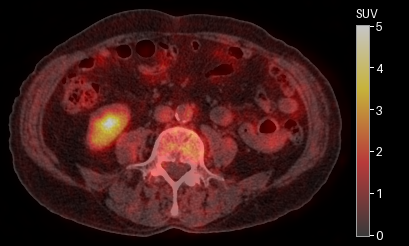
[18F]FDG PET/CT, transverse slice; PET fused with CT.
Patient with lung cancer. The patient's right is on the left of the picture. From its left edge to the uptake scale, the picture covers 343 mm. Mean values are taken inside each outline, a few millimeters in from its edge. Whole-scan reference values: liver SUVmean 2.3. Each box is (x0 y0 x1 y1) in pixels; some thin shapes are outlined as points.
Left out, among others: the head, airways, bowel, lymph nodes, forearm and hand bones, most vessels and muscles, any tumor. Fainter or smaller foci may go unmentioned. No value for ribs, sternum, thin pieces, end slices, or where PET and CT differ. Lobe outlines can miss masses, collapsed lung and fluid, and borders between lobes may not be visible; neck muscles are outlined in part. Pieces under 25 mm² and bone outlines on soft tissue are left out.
Abdominal level.
The right kidney is at (86 103 130 148), SUVmean 3.0, above the liver. Aorta, (176 104 191 120), SUVmean 1.5, below the liver. Inferior vena cava, (154 106 171 122), SUVmean 1.6, below the liver. The left deep back muscles are at (182 185 239 224), SUVmean 0.8. The right deep back muscles are at (108 180 170 224), SUVmean 0.6. The left psoas is at (205 128 235 165), SUVmean 1.0. Right psoas (116 128 148 160): SUVmean 1.2. Vertebrae (parts of two levels), outline 172,128 195,132 202,143 205,168 222,178 211,177 205,185 201,177 198,182 186,177 176,189 176,214 171,213 172,186 164,176 149,171 143,177 138,168 126,168 129,164 147,161 159,135 and (186 180 193 185), SUVmean 1.9.
Increased uptake in or close to the right kidney lies at (102 118 116 129); peak above SUV 5, the top of the scale.